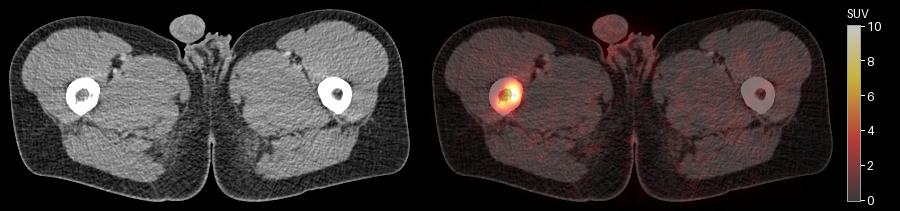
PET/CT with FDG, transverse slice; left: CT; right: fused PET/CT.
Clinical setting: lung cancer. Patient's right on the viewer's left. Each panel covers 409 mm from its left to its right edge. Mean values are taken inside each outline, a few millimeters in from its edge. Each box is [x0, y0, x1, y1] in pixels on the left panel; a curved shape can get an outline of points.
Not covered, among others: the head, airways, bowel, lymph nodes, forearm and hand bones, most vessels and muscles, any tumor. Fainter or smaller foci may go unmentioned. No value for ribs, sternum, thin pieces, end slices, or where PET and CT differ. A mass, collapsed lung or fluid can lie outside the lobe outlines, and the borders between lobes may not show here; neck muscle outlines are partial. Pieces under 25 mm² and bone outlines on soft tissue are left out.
Level of the upper thighs, below the pelvic bones.
Left gluteus maximus [261, 127, 352, 177]: SUVmean about 0.5. The right gluteus maximus is at [66, 127, 159, 179], SUVmean about 0.5. The left femur is at [318, 76, 351, 113], SUVmean about 0.7. Right femur [66, 77, 99, 114]: no mean, as the focus overlaps it.
Focal uptake in the right femur, at [72, 80, 98, 109]: peak over SUV 10, where the scale ends.